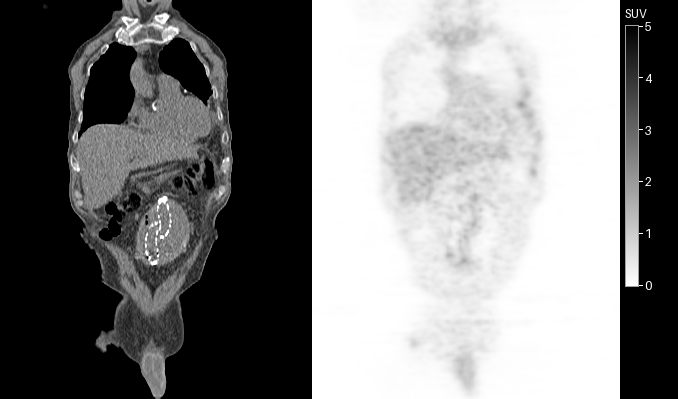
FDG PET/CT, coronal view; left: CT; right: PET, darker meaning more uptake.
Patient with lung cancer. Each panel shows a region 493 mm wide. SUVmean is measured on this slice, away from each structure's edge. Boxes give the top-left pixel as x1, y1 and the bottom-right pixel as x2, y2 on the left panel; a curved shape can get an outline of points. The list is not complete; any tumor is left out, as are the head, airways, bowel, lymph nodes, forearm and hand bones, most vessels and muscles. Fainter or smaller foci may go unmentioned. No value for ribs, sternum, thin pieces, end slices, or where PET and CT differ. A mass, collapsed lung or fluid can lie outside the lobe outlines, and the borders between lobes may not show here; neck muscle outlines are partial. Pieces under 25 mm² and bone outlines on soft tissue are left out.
The plane lies in the front part of the trunk.
Liver, x1=77 y1=124 x2=196 y2=207, mean SUV 1.1. The middle lobe of the right lung is at x1=81 y1=96 x2=131 y2=132, mean SUV 0.2, well below the liver. Upper lobe of the left lung x1=159 y1=39 x2=211 y2=104: mean SUV 0.2, well below the liver. Upper lobe of the right lung, x1=85 y1=43 x2=135 y2=98, mean SUV 0.2, well below the liver. Heart muscle, outline 182,96 198,97 205,105 211,118 210,132 206,136 196,138 182,130 178,125 174,117 174,107, mean SUV 0.7, below the liver. The right atrium is at x1=126 y1=96 x2=145 y2=119, mean SUV 0.8, below the liver. Left ventricle x1=182 y1=101 x2=207 y2=134: mean SUV 0.9, below the liver. Right ventricle, x1=140 y1=84 x2=190 y2=138, mean SUV 0.9, below the liver. Aorta, x1=130 y1=60 x2=151 y2=96, mean SUV 1.0, similar to the liver. The pulmonary artery is at x1=156 y1=75 x2=176 y2=85, mean SUV 0.7, below the liver. The left clavicle is at x1=155 y1=13 x2=167 y2=23. Right clavicle: x1=123 y1=17 x2=136 y2=29. Sternum at x1=129 y1=24 x2=164 y2=44. The right ribs are at x1=101 y1=45 x2=107 y2=53 and x1=88 y1=64 x2=91 y2=76 and x1=81 y1=90 x2=83 y2=98 and x1=79 y1=112 x2=81 y2=121 and x1=73 y1=133 x2=76 y2=141 and x1=71 y1=155 x2=74 y2=164. The left ribs are at x1=190 y1=43 x2=195 y2=50 and x1=204 y1=66 x2=208 y2=76 and x1=212 y1=86 x2=216 y2=96 and x1=217 y1=109 x2=221 y2=119 and x1=222 y1=133 x2=226 y2=141.